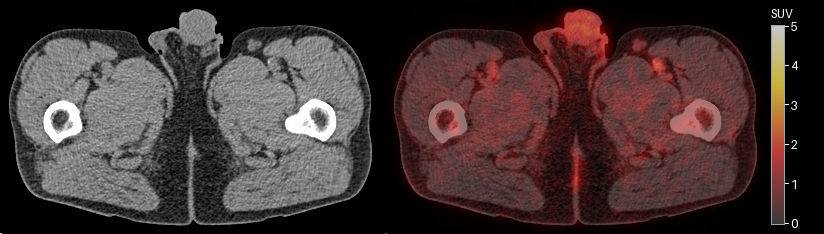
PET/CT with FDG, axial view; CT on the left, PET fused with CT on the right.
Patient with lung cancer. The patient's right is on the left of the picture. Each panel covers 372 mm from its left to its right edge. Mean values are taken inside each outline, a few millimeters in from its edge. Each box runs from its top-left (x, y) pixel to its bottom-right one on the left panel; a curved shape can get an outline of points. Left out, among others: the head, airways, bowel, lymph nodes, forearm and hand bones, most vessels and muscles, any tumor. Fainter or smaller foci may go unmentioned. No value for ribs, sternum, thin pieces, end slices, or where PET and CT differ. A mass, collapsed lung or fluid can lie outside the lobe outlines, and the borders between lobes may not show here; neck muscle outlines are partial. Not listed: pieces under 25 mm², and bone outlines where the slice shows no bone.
Level of the upper thighs, below the pelvic bones.
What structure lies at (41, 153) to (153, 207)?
Right gluteus maximus, SUVmean 0.4.
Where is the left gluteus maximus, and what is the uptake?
At (228, 149) to (347, 207); SUVmean 0.4.
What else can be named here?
Right femur: (43, 101) to (82, 142); SUVmean 0.9
Left femur: (286, 99) to (335, 140); SUVmean 1.0